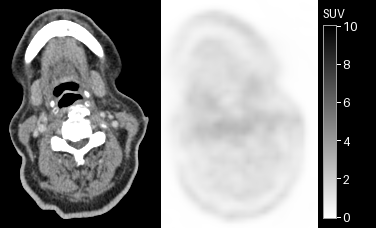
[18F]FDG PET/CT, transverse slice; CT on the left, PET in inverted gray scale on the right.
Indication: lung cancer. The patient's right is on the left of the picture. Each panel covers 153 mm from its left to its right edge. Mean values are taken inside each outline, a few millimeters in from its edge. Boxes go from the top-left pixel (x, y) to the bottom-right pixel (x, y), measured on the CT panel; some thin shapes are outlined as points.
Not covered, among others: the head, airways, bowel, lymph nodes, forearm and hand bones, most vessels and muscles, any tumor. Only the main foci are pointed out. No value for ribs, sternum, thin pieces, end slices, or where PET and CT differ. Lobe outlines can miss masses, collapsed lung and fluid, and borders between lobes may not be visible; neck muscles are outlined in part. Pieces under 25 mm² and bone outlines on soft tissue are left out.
Level of the middle cervical spine.
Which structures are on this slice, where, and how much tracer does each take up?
Structures:
- Cervical vertebrae (parts of two levels): (63, 108) to (89, 134) and outline (62, 128) (71, 135) (81, 135) (89, 128) (91, 135) (101, 132) (104, 140) (85, 151) (82, 163) (77, 163) (70, 151) (54, 150) (51, 140) (53, 137) (61, 138) (68, 146) (79, 151) (90, 142) (91, 135) (73, 140) (63, 137); SUVmean 2.0